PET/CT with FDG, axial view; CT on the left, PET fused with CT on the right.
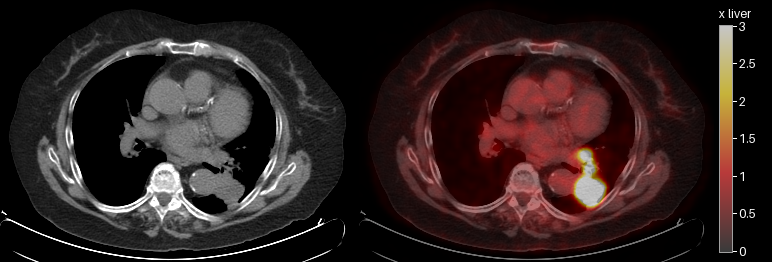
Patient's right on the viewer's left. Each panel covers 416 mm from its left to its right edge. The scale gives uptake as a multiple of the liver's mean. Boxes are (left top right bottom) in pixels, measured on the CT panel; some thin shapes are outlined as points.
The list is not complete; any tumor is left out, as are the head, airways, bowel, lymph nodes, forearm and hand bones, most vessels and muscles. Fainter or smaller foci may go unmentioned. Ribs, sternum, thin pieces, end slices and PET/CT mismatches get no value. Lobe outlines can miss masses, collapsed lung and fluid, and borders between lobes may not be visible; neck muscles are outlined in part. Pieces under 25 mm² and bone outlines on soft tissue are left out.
Chest.
[{"structure": "left lower lobe", "location": "(238 157 267 193) and (194 195 224 212) and (204 163 219 172)"}, {"structure": "right lower lobe", "location": "(75 139 165 204)", "uptake": "mean uptake 0.3 times the liver's"}, {"structure": "right middle lobe", "location": "(89 110 134 143)"}, {"structure": "left upper lobe", "location": "(225 71 275 158)", "uptake": "mean uptake 0.3 times the liver's"}, {"structure": "right upper lobe", "location": "(73 55 164 141)", "uptake": "mean uptake 0.2 times the liver's"}, {"structure": "myocardium", "location": "(204 88 248 136)", "uptake": "mean uptake 0.7 times the liver's"}, {"structure": "left atrium", "location": "(166 123 200 150)", "uptake": "mean uptake 0.7 times the liver's"}, {"structure": "aorta", "location": "(149 78 183 113) and (189 168 215 195)", "uptake": "mean uptake 0.7 times the liver's"}, {"structure": "junction of the right ventricular outflow tract and the main pulmonary artery", "location": "(184 70 214 101)", "uptake": "mean uptake 0.7 times the liver's"}, {"structure": "pulmonary artery", "location": "(135 125 157 137)"}, {"structure": "left deep back muscles", "location": "(166 211 196 229)", "uptake": "mean uptake 0.5 times the liver's"}, {"structure": "right deep back muscles", "location": "(135 208 157 226)", "uptake": "mean uptake 0.4 times the liver's"}, {"structure": "left scapula", "location": "(260 163 294 194)"}, {"structure": "right scapula", "location": "(49 149 73 182)"}, {"structure": "sternum", "location": "(167 42 197 53)"}, {"structure": "vertebrae (parts of two levels)", "location": "(150 165 179 192) and (169 196 179 208) and (150 197 158 204) and (156 207 172 217) and (180 209 188 216)", "uptake": "mean uptake 0.4 times the liver's"}, {"structure": "right ribs", "location": "(69 92 78 111) and (66 127 72 148) and (69 152 82 185) and outline 148,187 151,190 149,198 127,211 113,212 101,209 86,196 88,195 102,205 120,207 131,204 144,196"}, {"structure": "left ribs", "location": "(235 59 258 79) and (276 115 281 139) and (263 159 275 179) and (238 188 257 209) and outline 180,189 189,203 201,212 216,219 204,219 191,213 177,196"}]
An area of increased uptake lies in the chest, left of the midline, next to the left lower lobe and a left rib, covering (214 148 247 207); peak over 3 x liver, where the scale ends.